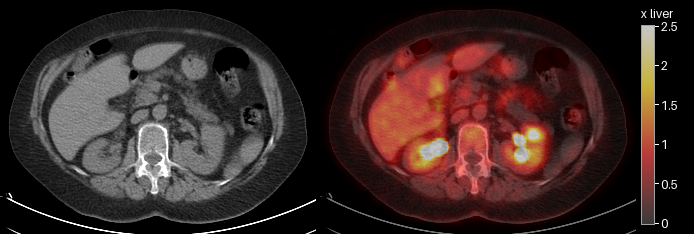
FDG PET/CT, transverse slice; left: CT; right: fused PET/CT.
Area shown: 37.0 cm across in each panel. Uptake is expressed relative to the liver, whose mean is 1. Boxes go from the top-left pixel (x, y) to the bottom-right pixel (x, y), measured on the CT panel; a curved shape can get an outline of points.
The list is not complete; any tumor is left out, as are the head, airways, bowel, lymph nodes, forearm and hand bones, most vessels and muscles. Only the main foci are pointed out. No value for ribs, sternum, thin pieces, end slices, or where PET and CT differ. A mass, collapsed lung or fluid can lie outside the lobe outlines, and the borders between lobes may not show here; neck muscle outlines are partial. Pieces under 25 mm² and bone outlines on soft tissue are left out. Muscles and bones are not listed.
Abdominal level.
Left kidney, (180, 125) to (223, 173), mean uptake 1.5 times the liver's. The right kidney is at (82, 139) to (120, 172), mean uptake 1.4 times the liver's. The liver is at (49, 54) to (129, 159) and (132, 43) to (182, 70), here 1.0 times the whole liver's mean. Pancreas outline (162, 69) (172, 72) (156, 77) (150, 85) (150, 90) (157, 99) (152, 103) (136, 106) (137, 87) (144, 83) (146, 77) and (187, 99) to (218, 122) and (227, 125) to (232, 131): mean uptake 0.8 times the liver's. Spleen: (224, 137) to (263, 177). Stomach, (181, 55) to (207, 79), mean uptake 0.5 times the liver's. Aorta at (153, 104) to (166, 118). Inferior vena cava at (131, 109) to (148, 122).
Increased uptake in or close to the left kidney lies at (193, 134) to (209, 161) and (208, 129) to (219, 139); brightest of these: peak above 2.5 times the liver's mean, the top of the scale. Increased uptake in or close to the right kidney lies at (99, 139) to (127, 160); peak above 2.5 times the liver's mean, the top of the scale.